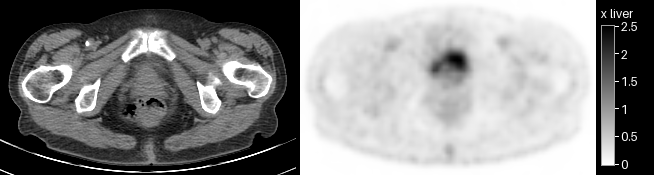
FDG PET/CT, transverse slice; CT on the left, PET in inverted gray scale on the right.
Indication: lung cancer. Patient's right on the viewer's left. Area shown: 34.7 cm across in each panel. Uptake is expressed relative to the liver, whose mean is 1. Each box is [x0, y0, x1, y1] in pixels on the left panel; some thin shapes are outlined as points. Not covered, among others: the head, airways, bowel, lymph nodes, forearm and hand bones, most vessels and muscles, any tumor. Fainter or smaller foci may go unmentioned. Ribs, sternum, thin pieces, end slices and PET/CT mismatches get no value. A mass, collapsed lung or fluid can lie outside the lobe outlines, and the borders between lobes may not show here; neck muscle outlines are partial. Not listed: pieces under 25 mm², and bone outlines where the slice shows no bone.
Pelvis.
| Structure | Location | Uptake |
|---|---|---|
| urinary bladder | [138, 55, 160, 69] | peak above 2.5 times the liver's mean, the top of the scale |
| right femoral artery | [86, 39, 92, 44] | - |
| left gluteus maximus | [167, 103, 261, 151] | mean uptake 0.3 times the liver's |
| right gluteus maximus | [30, 105, 132, 148] | mean uptake 0.3 times the liver's |
| left iliopsoas | [218, 43, 241, 55] | - |
| right iliopsoas | [56, 45, 79, 60] | mean uptake 0.4 times the liver's |
| left ischium | [197, 82, 220, 113] | mean uptake 0.5 times the liver's |
| left pubic bone | [149, 31, 174, 60] | mean uptake 0.7 times the liver's |
| right ischium | [75, 80, 99, 112] | mean uptake 0.5 times the liver's |
| right pubic bone | [122, 31, 147, 61] | mean uptake 0.7 times the liver's |
| left femur | [221, 58, 271, 97] | mean uptake 0.2 times the liver's |
| right femur | [22, 63, 73, 102] | mean uptake 0.3 times the liver's |